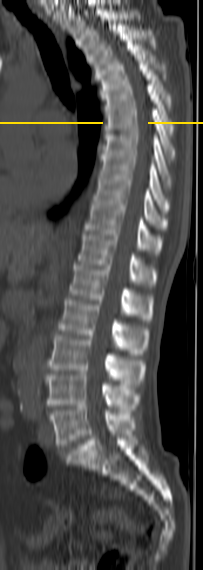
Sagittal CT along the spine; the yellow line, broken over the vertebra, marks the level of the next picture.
The line crosses the T7 vertebral body.
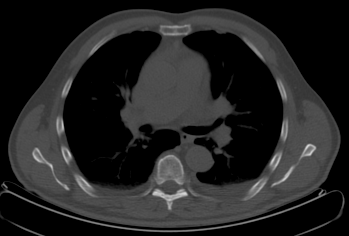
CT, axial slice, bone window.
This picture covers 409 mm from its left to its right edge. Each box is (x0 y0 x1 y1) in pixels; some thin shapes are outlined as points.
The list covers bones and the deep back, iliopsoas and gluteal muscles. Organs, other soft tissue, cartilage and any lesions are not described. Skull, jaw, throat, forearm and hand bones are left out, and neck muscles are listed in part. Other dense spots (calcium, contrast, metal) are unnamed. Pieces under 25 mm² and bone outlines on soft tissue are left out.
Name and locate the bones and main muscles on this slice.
Anatomy:
Part of T6: (167 201 171 209)
T7: (156 155 183 184) and (152 190 187 201)
Left rib 3: (245 39 264 60)
Left rib 4: (277 79 286 101)
Left rib 5: (281 120 287 141)
Left rib 6: (269 153 280 170)
Left rib 7: (242 179 265 199)
Left rib 8: (187 183 195 194)
Right rib 3: (89 37 109 56)
Right rib 4: (61 78 71 97)
Right rib 5: (56 117 63 136)
Right rib 6: (62 147 71 165)
Right rib 7: (75 176 95 196)
Sternum: (160 25 190 35)
Left scapula: outline 307,144 312,144 315,147 311,154 302,157 283,181 272,185 280,180 297,161
Right scapula: outline 35,148 51,163 55,176 65,184 68,189 55,179 47,164 39,162 33,157 32,152
Left paraspinal muscles: (174 199 209 214)
Right paraspinal muscles: (131 198 164 214)